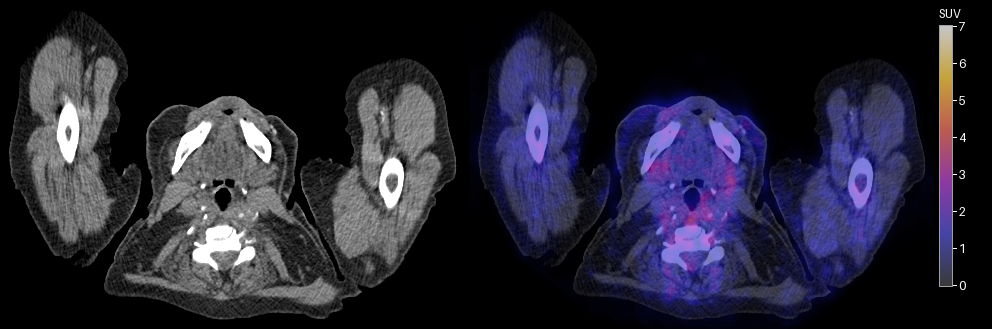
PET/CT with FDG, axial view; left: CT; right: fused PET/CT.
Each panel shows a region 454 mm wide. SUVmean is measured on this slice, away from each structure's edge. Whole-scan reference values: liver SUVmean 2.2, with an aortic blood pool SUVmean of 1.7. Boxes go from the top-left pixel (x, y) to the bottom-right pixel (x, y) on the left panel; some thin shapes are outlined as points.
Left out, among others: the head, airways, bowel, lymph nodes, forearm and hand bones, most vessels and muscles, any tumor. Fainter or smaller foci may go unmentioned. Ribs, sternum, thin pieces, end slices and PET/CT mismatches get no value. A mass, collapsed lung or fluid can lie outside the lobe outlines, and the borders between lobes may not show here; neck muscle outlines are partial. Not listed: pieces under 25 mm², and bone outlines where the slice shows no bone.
Level of the middle cervical spine.
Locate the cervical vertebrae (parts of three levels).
At (209, 226) to (231, 237) and outline (207, 230) (215, 243) (228, 240) (233, 230) (236, 235) (245, 233) (237, 240) (240, 248) (213, 249) (208, 253) (217, 269) (208, 262) (193, 259) (193, 252) (201, 248) (195, 243) (202, 246) (207, 243) and (246, 240) to (254, 242) and (241, 247) to (254, 255) and (235, 253) to (254, 263).
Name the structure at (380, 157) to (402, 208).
Left humerus, SUVmean 1.7.
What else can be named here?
Right humerus: (58, 105) to (78, 162); SUVmean 1.7
Left deep back muscles (part): (235, 264) to (260, 289); SUVmean 1.5
Right deep back muscles (part): (195, 273) to (208, 283)
Focal uptake at the level of the middle of the neck, over 4 cm in front of the spine, left of the midline, at (258, 177) to (263, 184): peak SUV 3.2 in this picture.